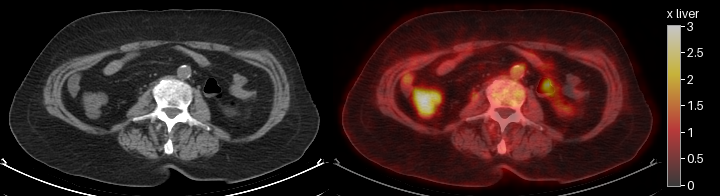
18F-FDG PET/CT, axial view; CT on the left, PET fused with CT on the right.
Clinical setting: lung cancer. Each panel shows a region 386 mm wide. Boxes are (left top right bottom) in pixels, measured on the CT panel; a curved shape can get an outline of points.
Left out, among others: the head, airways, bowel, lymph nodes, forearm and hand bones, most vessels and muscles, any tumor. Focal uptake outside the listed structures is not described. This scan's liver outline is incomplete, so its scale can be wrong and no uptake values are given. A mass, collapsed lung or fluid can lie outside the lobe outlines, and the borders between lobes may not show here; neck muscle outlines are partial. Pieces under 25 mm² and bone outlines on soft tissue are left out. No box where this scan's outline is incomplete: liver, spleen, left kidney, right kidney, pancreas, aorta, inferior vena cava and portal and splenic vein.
Abdominal level.
Structures:
Left deep back muscles: (175 128 216 159)
Right deep back muscles: (120 123 164 156)
Left psoas: (192 92 209 120)
Right psoas: (132 91 150 114)
Vertebrae (parts of two levels): outline 173,80 183,83 188,90 191,100 186,111 201,124 190,125 177,121 169,131 166,122 157,116 153,119 147,117 135,120 156,109 158,104 155,93 165,82 and (165 141 172 153)